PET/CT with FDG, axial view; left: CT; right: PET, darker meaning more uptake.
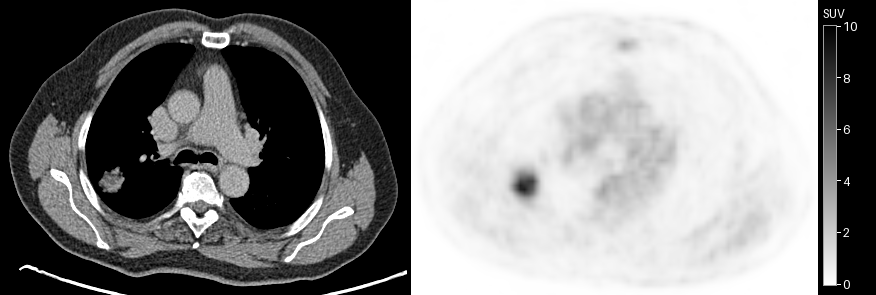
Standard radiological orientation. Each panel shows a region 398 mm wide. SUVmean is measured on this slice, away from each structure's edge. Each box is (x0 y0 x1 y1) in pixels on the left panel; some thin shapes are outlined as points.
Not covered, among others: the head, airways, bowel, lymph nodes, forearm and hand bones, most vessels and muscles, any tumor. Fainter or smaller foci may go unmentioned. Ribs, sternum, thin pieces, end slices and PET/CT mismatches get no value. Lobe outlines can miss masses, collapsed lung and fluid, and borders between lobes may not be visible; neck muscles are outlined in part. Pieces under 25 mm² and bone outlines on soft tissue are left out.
The slice passes through the chest.
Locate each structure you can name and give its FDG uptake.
[{"structure": "left lower lobe", "location": "(231 179 320 228)", "uptake": "SUVmean about 0.6"}, {"structure": "right lower lobe", "location": "outline 178,185 175,195 158,211 144,217 125,215 158,204 170,195"}, {"structure": "left upper lobe", "location": "(224 47 324 180)", "uptake": "SUVmean about 0.5"}, {"structure": "right upper lobe", "location": "(85 44 193 214)", "uptake": "SUVmean about 0.6"}, {"structure": "aorta", "location": "(168 90 200 121) and (219 165 249 197)", "uptake": "SUVmean about 2.2"}, {"structure": "pulmonary artery", "location": "(187 67 255 166)", "uptake": "SUVmean about 2.1"}, {"structure": "left deep back muscles", "location": "(204 225 238 248)", "uptake": "SUVmean about 0.8"}, {"structure": "right deep back muscles", "location": "(158 222 190 244)", "uptake": "SUVmean about 0.9"}, {"structure": "left scapula", "location": "outline 343,207 349,207 352,212 342,218 330,220 318,238 303,245 290,260 286,261 300,243 315,237 326,219"}, {"structure": "right scapula", "location": "outline 53,169 65,174 71,186 71,197 75,207 93,225 106,244 106,248 97,244 97,237 92,227 73,209 69,190 64,183 53,177 51,174"}, {"structure": "sternum", "location": "(202 32 229 48)"}, {"structure": "vertebrae (parts of two levels)", "location": "(184 173 218 203) and (181 209 218 237) and (205 210 215 214)", "uptake": "SUVmean about 2.5"}, {"structure": "right ribs", "location": "(79 116 90 147) and (81 172 101 211) and (156 197 184 223)"}, {"structure": "left ribs", "location": "(319 110 330 169) and outline 319,199 321,199 320,206 303,228 293,234 284,235 290,231 294,222"}]
A focus of increased uptake lies in the right lung field, in or next to the right upper lobe, at (101 172 126 197); peak SUV 8.9 in this picture.